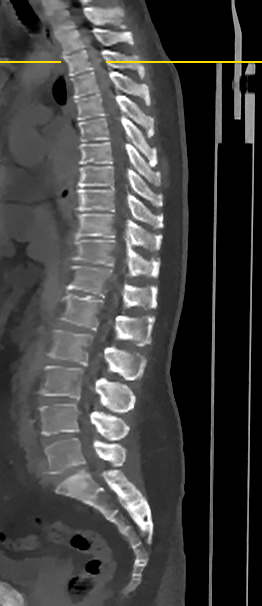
Sagittal CT along the spine; the yellow line, broken over the vertebra, marks the level of the next picture.
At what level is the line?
The slice is at T3.
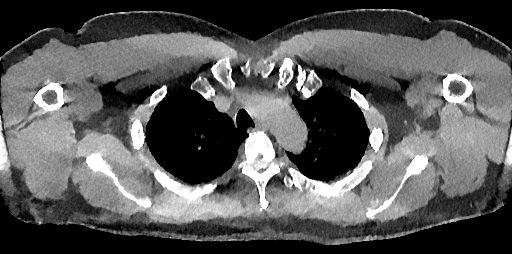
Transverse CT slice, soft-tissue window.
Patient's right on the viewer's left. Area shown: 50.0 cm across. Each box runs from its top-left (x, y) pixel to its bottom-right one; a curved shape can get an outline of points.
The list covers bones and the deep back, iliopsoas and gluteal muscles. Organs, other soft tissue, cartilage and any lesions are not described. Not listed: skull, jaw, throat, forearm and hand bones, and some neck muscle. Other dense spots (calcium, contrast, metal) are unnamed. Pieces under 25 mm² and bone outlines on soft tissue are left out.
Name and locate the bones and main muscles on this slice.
Labeled structures:
- T3 vertebra: (245, 133) to (275, 161) and outline (242, 168) (251, 168) (258, 174) (263, 174) (269, 168) (280, 170) (270, 176) (264, 185) (264, 199) (268, 203) (264, 209) (261, 206) (258, 185) (242, 172)
- Part of T4: (282, 177) to (292, 187)
- Left 1st rib: (297, 71) to (320, 98)
- Left 2nd rib: (351, 89) to (367, 108)
- Left 3rd rib: (371, 128) to (382, 150)
- Left 4th rib: outline (280, 161) (326, 189) (333, 188) (366, 162) (370, 162) (371, 167) (353, 187) (326, 195) (294, 183)
- Right 1st rib: (190, 77) to (214, 98)
- Right 2nd rib: (151, 86) to (166, 104)
- Right 3rd rib: (132, 120) to (143, 148)
- Right 4th rib: outline (155, 172) (192, 188) (211, 183) (216, 183) (216, 187) (202, 195) (188, 198) (161, 184)
- Sternum: (243, 56) to (277, 75)
- Left clavicle: (278, 61) to (292, 86)
- Right clavicle: (212, 56) to (232, 86)
- Left humerus: (444, 73) to (473, 103)
- Right humerus: (34, 82) to (63, 110)
- Left scapula: outline (416, 156) (426, 157) (426, 167) (420, 173) (406, 179) (389, 206) (374, 215) (368, 215) (368, 211) (381, 207) (399, 189) (408, 167)
- Right scapula: outline (92, 153) (102, 156) (106, 166) (127, 193) (136, 199) (149, 200) (149, 206) (143, 206) (124, 195) (105, 173) (90, 169) (86, 157)
- Left deep back muscles: (268, 180) to (300, 210)
- Right deep back muscles: (224, 179) to (257, 210)